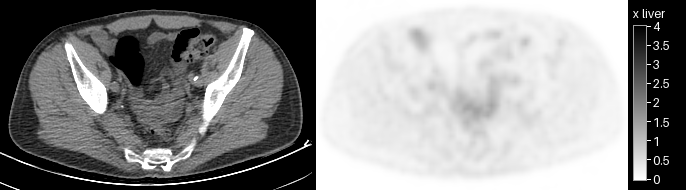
18F-FDG PET/CT, axial slice; left: CT; right: PET, darker meaning more uptake.
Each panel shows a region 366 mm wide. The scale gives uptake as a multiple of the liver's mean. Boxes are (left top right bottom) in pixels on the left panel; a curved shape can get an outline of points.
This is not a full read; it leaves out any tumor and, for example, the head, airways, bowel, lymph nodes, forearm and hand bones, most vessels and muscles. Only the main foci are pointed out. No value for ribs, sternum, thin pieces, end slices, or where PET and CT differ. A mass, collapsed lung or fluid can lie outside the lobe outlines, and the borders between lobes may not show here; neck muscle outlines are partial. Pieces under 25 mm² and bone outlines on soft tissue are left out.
The slice passes through the pelvis.
Left external iliac artery at (194 77 201 84). Right external iliac artery at (111 82 116 88). The left external iliac vein is at (187 74 195 83). Right external iliac vein: (113 84 119 91). The left gluteus maximus is at (191 111 267 163), about 0.3 x liver. Right gluteus maximus (38 110 123 165): about 0.3 x liver. Left gluteus medius (224 48 279 117): about 0.3 x liver. The right gluteus medius is at (31 53 69 114), about 0.3 x liver. Left gluteus minimus, outline 251,40 256,40 261,46 253,76 241,91 229,96 245,68, about 0.3 x liver. Right gluteus minimus, outline 58,47 63,51 72,82 86,107 73,100 62,84 55,58 55,49, about 0.3 x liver. Left iliopsoas muscle (201 32 241 82): about 0.3 x liver. Right iliopsoas muscle, (71 39 109 84), about 0.3 x liver. The left iliac bone is at outline 244,28 250,29 253,34 244,55 240,75 202,130 207,87 229,66 241,42, about 0.4 x liver. Right iliac bone, outline 66,43 103,86 106,103 102,112 95,111 81,95 67,56, about 0.4 x liver. Sacrum, (125 143 193 170), about 0.4 x liver.